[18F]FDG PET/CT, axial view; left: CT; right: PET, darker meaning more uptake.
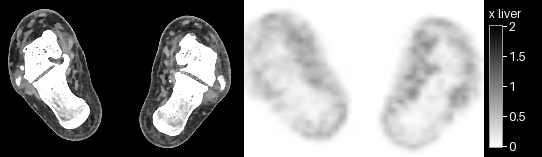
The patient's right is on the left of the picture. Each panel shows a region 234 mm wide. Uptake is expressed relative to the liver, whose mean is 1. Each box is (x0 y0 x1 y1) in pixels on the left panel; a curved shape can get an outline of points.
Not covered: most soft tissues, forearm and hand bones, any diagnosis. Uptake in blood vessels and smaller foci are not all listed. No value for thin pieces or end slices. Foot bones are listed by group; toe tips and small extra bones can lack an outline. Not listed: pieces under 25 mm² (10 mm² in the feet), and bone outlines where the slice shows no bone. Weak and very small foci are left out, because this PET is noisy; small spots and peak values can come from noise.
The slice passes through the ankles or feet.
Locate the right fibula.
At (16 70 23 83).
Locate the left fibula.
At (214 76 224 85).
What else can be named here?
Right tarsal bones: (24 30 89 128); mean uptake 0.3 times the liver's
Left tarsal bones: (153 35 215 135); mean uptake 0.2 times the liver's